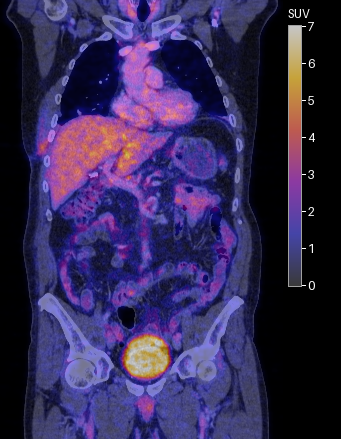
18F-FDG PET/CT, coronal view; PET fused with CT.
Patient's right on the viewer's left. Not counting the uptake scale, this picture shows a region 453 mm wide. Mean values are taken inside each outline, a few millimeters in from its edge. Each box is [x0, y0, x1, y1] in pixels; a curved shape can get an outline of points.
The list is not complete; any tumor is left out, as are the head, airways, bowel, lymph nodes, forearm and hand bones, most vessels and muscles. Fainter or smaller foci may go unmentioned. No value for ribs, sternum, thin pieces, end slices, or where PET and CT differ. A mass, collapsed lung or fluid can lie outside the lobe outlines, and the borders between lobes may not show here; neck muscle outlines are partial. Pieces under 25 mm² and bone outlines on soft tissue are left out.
The plane lies in the middle of the trunk.
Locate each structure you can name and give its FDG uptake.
[{"structure": "bladder", "location": "[126, 347, 166, 379]", "uptake": "peak above the display maximum of SUV 7"}, {"structure": "liver", "location": "[50, 116, 171, 209]", "uptake": "mean SUV 3.6"}, {"structure": "middle lobe of the right lung", "location": "[57, 92, 112, 123]", "uptake": "mean SUV 0.7"}, {"structure": "upper lobe of the left lung", "location": "[162, 40, 225, 115]", "uptake": "mean SUV 0.6"}, {"structure": "upper lobe of the right lung", "location": "[62, 39, 117, 96]", "uptake": "mean SUV 0.6"}, {"structure": "pancreas", "location": "[154, 170, 176, 179] and [131, 177, 135, 181]"}, {"structure": "stomach with its contents", "location": "[171, 136, 216, 179]", "uptake": "mean SUV 1.6"}, {"structure": "left lobe of the thyroid", "location": "outline 157,0 158,13 148,23 143,23 151,13"}, {"structure": "right lobe of the thyroid", "location": "[127, 4, 138, 22]"}, {"structure": "heart muscle", "location": "outline 168,86 177,86 191,92 197,104 194,118 191,121 183,125 163,126 157,125 151,120 148,109 158,119 165,122 180,120 188,114 190,104 182,93 177,93 176,91 166,95 158,95 156,93 158,90", "uptake": "mean SUV 2.0"}, {"structure": "right atrium", "location": "[112, 92, 147, 119]", "uptake": "mean SUV 2.8"}, {"structure": "left ventricle", "location": "[148, 92, 189, 121]", "uptake": "mean SUV 3.0"}, {"structure": "aorta", "location": "[122, 47, 154, 103] and [141, 240, 148, 264]", "uptake": "mean SUV 2.7"}, {"structure": "left iliac artery", "location": "[176, 332, 180, 337]"}, {"structure": "right iliac artery", "location": "[103, 312, 109, 323]"}, {"structure": "left external iliac vein", "location": "[172, 336, 180, 349]", "uptake": "mean SUV 1.7"}, {"structure": "right iliac vein", "location": "[106, 330, 114, 348]", "uptake": "mean SUV 2.1"}, {"structure": "portal or splenic vein", "location": "outline 111,157 114,159 109,171 123,180 136,184 137,191 134,192 120,187 107,178 102,169 105,161 and [151, 180, 159, 184]", "uptake": "mean SUV 2.5"}, {"structure": "pulmonary artery", "location": "[145, 66, 161, 87]", "uptake": "mean SUV 2.8"}, {"structure": "left gluteus medius", "location": "[237, 339, 244, 351]"}, {"structure": "right gluteus medius", "location": "[36, 323, 51, 376]", "uptake": "mean SUV 0.9"}, {"structure": "left gluteus minimus", "location": "[223, 313, 237, 362]", "uptake": "mean SUV 0.9"}, {"structure": "right gluteus minimus", "location": "[49, 315, 64, 365]", "uptake": "mean SUV 0.9"}, {"structure": "left iliopsoas muscle", "location": "[181, 300, 226, 347] and [204, 377, 225, 406]", "uptake": "mean SUV 0.8"}, {"structure": "right iliopsoas muscle", "location": "[63, 304, 103, 347] and [66, 393, 86, 413]", "uptake": "mean SUV 0.9"}, {"structure": "left pelvic bone", "location": "outline 234,296 241,298 242,302 228,315 216,352 210,357 203,357 199,360 194,376 181,378 177,374 168,374 176,358 182,352 193,347 199,347 202,344 209,328", "uptake": "mean SUV 1.2"}, {"structure": "left pubis", "location": "[146, 377, 166, 396]", "uptake": "mean SUV 1.1"}, {"structure": "right iliac bone and acetabulum", "location": "outline 46,293 50,293 57,300 86,341 109,358 114,369 106,379 95,382 95,375 97,376 95,368 93,369 83,361 73,362 68,359 70,343 66,339 60,322 51,312 44,308 40,309 38,300", "uptake": "mean SUV 1.2"}, {"structure": "right pubis", "location": "[125, 379, 143, 395]", "uptake": "mean SUV 1.2"}, {"structure": "left clavicle", "location": "[152, 15, 180, 37]", "uptake": "mean SUV 1.2"}, {"structure": "right clavicle", "location": "[102, 16, 131, 38]", "uptake": "mean SUV 1.1"}, {"structure": "left femur", "location": "[196, 360, 216, 381]", "uptake": "mean SUV 0.6"}, {"structure": "right femur", "location": "[65, 358, 94, 388]", "uptake": "mean SUV 0.8"}, {"structure": "right humerus", "location": "[43, 0, 66, 20]", "uptake": "mean SUV 0.7"}, {"structure": "right ribs", "location": "[96, 32, 111, 40] and [80, 44, 86, 50] and [68, 60, 74, 68] and [62, 76, 67, 84] and [56, 94, 60, 103] and [51, 114, 56, 126] and [48, 130, 53, 140] and [44, 155, 49, 166] and [43, 180, 47, 191] and [46, 210, 50, 216]"}, {"structure": "left ribs", "location": "[171, 32, 185, 39] and [195, 41, 201, 48] and [207, 57, 211, 65] and [215, 76, 220, 85] and [223, 96, 227, 106] and [229, 114, 234, 125] and [235, 139, 241, 151] and [235, 167, 239, 181] and [232, 199, 236, 209]"}]
On PET there is increased uptake at [124, 336, 167, 375], in or next to the bladder (peak above the display maximum of SUV 7).